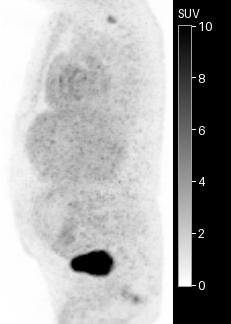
MIP of an FDG PET scan, lateral view, front of the body on the left, shoulders to thighs, in inverted gray scale.
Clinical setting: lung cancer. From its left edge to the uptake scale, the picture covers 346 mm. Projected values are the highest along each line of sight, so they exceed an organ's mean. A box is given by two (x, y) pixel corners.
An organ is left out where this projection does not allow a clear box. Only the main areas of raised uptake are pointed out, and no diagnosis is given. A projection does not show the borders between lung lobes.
From top to bottom:
- Heart: (43, 53)-(112, 111); peak SUV 5.4 in this picture
- Liver: (22, 95)-(130, 201); projected value about SUV 2.7
- Urinary bladder: (67, 247)-(115, 279); peak above SUV 10, the top of the scale
- Kidney region: (77, 134)-(130, 186); peak SUV 4.2 in this picture
Focal uptake at the level of the chest, at (106, 15)-(116, 24): peak SUV 5.3 in this picture. A focus of increased uptake lies at the level of the chest, at (90, 70)-(98, 77); peak SUV 3.7 in this picture. There is a focus of increased uptake at the level of the chest (peak SUV 3.6 in this picture), at (84, 55)-(89, 63).